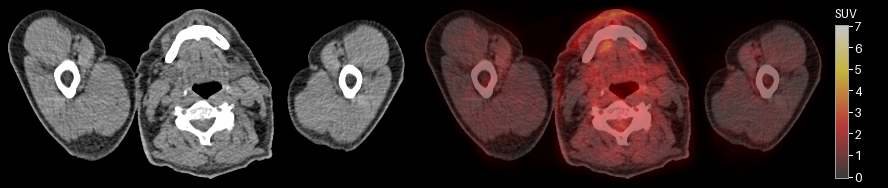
18F-FDG PET/CT, axial slice; left: CT; right: fused PET/CT.
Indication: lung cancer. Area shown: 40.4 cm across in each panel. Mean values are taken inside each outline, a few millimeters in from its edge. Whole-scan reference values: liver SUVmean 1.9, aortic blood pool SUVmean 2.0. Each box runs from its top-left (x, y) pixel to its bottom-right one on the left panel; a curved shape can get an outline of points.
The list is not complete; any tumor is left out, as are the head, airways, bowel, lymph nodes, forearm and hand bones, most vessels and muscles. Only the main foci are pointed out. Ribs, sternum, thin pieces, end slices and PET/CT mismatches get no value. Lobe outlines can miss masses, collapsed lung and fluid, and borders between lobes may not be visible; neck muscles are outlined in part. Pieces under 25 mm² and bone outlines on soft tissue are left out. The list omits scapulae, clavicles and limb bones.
Level of the middle cervical spine.
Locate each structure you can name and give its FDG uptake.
Cervical vertebra: (174, 101) to (233, 144); SUVmean 1.9
Focal uptake at the level of the middle of the neck, over 4 cm in front of the spine, at (176, 11) to (212, 24): peak SUV 3.7 in this picture. A focus of increased uptake lies at the level of the middle of the neck, over 4 cm in front of the spine, at (182, 40) to (194, 52); peak SUV 3.6 in this picture.